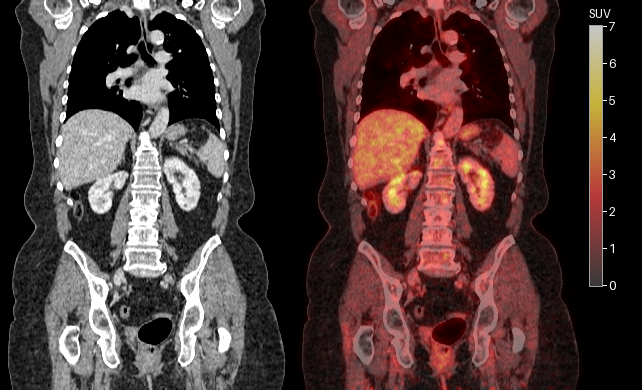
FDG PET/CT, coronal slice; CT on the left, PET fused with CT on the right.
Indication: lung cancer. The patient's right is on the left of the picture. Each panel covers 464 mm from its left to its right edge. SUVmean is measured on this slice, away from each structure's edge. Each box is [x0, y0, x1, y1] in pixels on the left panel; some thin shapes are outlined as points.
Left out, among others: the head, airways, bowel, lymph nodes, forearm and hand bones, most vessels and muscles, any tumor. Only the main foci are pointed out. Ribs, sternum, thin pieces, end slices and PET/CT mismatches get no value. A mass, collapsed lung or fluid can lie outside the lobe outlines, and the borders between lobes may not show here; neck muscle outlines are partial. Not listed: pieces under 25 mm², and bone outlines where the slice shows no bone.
The plane lies in the middle of the trunk.
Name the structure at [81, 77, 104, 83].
Right middle lobe.
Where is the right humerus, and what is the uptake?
At [44, 0, 71, 18]; SUVmean 0.5.
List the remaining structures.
Sacrum: [139, 270, 148, 275]
Right clavicle: [89, 0, 99, 3]
Portal and splenic vein: [185, 144, 191, 151]
Left iliacus: [186, 251, 198, 269]
Pulmonary artery: [156, 52, 171, 65] and [115, 73, 128, 78]; SUVmean 1.9
Left iliac vein: [165, 276, 171, 280]
Right ilium, acetabulum and ischium: outline 67,240 71,240 76,244 85,257 88,269 95,276 104,279 106,283 106,295 103,303 108,320 113,326 113,350 118,360 115,366 109,366 105,363 101,347 96,342 100,336 93,331 89,318 92,306 89,281 79,262 70,252 65,250; SUVmean 1.1
Left kidney: [163, 156, 199, 209]; SUVmean 3.4
Right upper lobe: [69, 9, 139, 81]; SUVmean 0.5
Aorta: [149, 107, 169, 136] and [150, 30, 163, 42]; SUVmean 2.2
Right lower lobe: [65, 81, 139, 128] and [126, 81, 129, 85]; SUVmean 0.7
Right gluteus medius: [51, 253, 81, 325]; SUVmean 1.2
Left lower lobe: [169, 75, 219, 128]; SUVmean 0.6
Left upper lobe: [148, 13, 212, 81]; SUVmean 0.6
Left gluteus maximus: [231, 306, 242, 336] and [217, 377, 225, 389]; SUVmean 1.2
Left gluteus minimus: [203, 304, 210, 312]
Right ribs: [96, 11, 106, 18] and [79, 26, 86, 33] and [72, 47, 76, 53] and [67, 66, 70, 72] and [63, 81, 67, 87] and [62, 96, 66, 104] and [60, 112, 66, 121] and [56, 135, 61, 145] and [54, 157, 57, 166] and [57, 182, 61, 188] and [67, 199, 72, 203]
Liver: [59, 111, 131, 190]; SUVmean 3.3
Left femur: [219, 326, 230, 351]
Right gluteus maximus: [49, 302, 54, 312] and [53, 322, 56, 329]
Left gluteus medius: [203, 246, 241, 323]; SUVmean 1.2
Vertebrae (parts of 9 levels): [132, 0, 149, 8] and [140, 131, 146, 134] and [137, 135, 155, 151] and [134, 152, 160, 168] and [131, 172, 160, 188] and [130, 191, 160, 207] and [129, 208, 155, 224] and [128, 227, 157, 245] and [124, 247, 163, 269]; SUVmean 2.5
Right gluteus minimus: [82, 279, 89, 314]
Right kidney: [88, 171, 127, 213]; SUVmean 3.3
Left atrium: [134, 77, 157, 98]; SUVmean 1.7
Right iliacus: [88, 257, 104, 275]
Left ribs: [175, 15, 185, 20] and [196, 30, 202, 36] and [205, 49, 209, 55] and [210, 64, 214, 70] and [214, 79, 216, 85] and [215, 94, 219, 102] and [216, 109, 221, 117] and [220, 127, 223, 138] and [224, 150, 227, 158] and [223, 172, 227, 181] and [217, 193, 221, 200]
Left scapula: [212, 17, 224, 27] and [197, 0, 203, 8]
Right scapula: [55, 11, 72, 29] and [79, 0, 88, 6]; SUVmean 1.2
Left humerus: [211, 0, 240, 21]; SUVmean 0.6
Left hip bone: outline 214,234 218,236 219,243 207,255 207,260 204,262 198,277 198,301 202,307 202,320 198,329 194,332 193,355 189,363 183,366 178,361 181,351 179,328 187,298 180,290 181,281 182,277 197,267 200,261 201,249; SUVmean 1.2
Left clavicle: [182, 0, 191, 6]
Left psoas: [161, 184, 174, 237]; SUVmean 1.2
Stomach: [165, 124, 185, 140]; SUVmean 3.0
Right iliac vein: [114, 268, 122, 282]
Pancreas: [178, 146, 186, 153]
Right femur: [59, 326, 79, 365]; SUVmean 0.5
Spleen: [197, 126, 223, 177]; SUVmean 2.2
Right adrenal gland: [121, 154, 124, 164]
Right psoas: [112, 187, 128, 250]; SUVmean 1.3
Increased uptake in or close to the left kidney lies at [170, 165, 174, 168], [186, 171, 190, 175] and [189, 180, 191, 185]; highest among them: peak SUV 5.6 in this picture. Increased uptake in or close to the right kidney lies at [96, 189, 99, 194] and [99, 178, 105, 183]; highest among them: peak SUV 5.6 in this picture.